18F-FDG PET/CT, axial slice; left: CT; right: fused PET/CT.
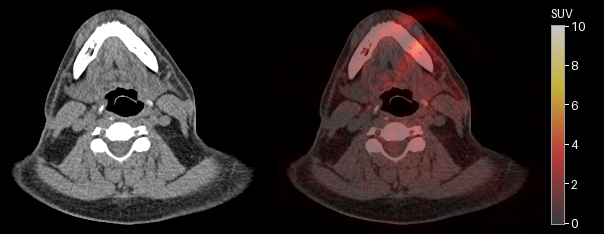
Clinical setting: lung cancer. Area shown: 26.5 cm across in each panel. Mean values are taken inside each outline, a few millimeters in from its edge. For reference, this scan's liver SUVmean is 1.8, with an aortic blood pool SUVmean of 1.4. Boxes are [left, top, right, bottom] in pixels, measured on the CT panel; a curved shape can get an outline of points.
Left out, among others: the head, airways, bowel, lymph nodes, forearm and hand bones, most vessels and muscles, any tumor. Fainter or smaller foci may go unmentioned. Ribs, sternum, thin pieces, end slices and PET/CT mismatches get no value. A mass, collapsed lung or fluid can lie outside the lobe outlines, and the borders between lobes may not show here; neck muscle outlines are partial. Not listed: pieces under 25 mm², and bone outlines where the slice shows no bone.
Level of the middle cervical spine.
Anatomy and uptake:
- Cervical vertebrae (parts of two levels): [106, 123, 147, 139] and [92, 127, 101, 134] and [132, 138, 148, 149] and [91, 140, 111, 156]; SUVmean about 1.4
There is a focus of increased uptake at the level of the middle of the neck, over 4 cm in front of the spine (peak SUV 4.7 in this picture), at [131, 38, 155, 63]. A focus of increased uptake lies at the level of the middle of the neck, over 4 cm in front of the spine, near the midline, at [115, 17, 137, 31]; peak SUV 3.1 in this picture.